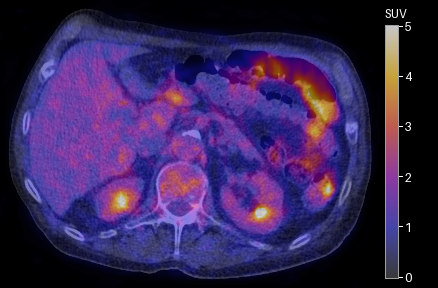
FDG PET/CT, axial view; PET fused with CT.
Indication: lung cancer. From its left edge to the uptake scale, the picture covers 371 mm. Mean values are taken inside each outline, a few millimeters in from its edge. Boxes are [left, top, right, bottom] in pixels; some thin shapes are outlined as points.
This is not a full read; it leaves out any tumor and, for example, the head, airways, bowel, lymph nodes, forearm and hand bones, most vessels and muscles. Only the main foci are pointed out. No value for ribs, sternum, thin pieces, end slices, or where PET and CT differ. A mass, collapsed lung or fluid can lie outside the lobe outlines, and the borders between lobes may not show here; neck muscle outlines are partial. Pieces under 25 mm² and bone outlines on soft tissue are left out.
Abdominal level.
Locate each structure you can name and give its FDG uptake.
Structures:
Left adrenal: [218, 147, 231, 155]
Left kidney: [221, 173, 283, 232]; mean SUV 2.4
Right kidney: [95, 176, 143, 220]; mean SUV 2.8
Liver: [30, 40, 175, 214]; mean SUV 1.6
Pancreas: [221, 118, 260, 159]; mean SUV 1.6
Stomach with its contents: [168, 84, 195, 105]; mean SUV 2.5
Aorta: [173, 130, 203, 159]; mean SUV 1.8
IVC: [138, 132, 166, 155]; mean SUV 1.2
Portal or splenic vein: [122, 101, 135, 125] and [227, 143, 237, 152]
Left paraspinal muscles: [184, 229, 249, 265]; mean SUV 0.8
Right paraspinal muscles: [102, 229, 171, 259]; mean SUV 0.7
Right psoas muscle: [148, 197, 152, 203]
Vertebra: outline 178,161 194,164 206,175 207,188 201,209 218,223 204,223 201,228 195,220 184,223 180,230 178,254 175,254 175,226 171,222 161,220 157,226 142,223 134,228 127,228 125,224 155,209 158,205 156,176 162,167; mean SUV 2.2
Right ribs: [41, 61, 52, 77] and [24, 110, 29, 132] and [25, 178, 40, 202] and [64, 227, 83, 239] and [99, 230, 115, 237]
Left ribs: [345, 123, 357, 140] and [339, 176, 351, 203] and [290, 233, 309, 248] and [252, 241, 271, 248]
On PET there is increased uptake at [255, 207, 267, 218], in or next to the left kidney (peak above the display maximum of SUV 5). On PET there is increased uptake at [116, 194, 126, 207], in or next to the right kidney (peak above the display maximum of SUV 5).
There is also increased uptake at [306, 87, 326, 119] and [324, 184, 330, 193] (highest among them: peak above the display maximum of SUV 5), outside the named organs.